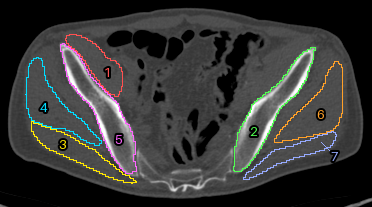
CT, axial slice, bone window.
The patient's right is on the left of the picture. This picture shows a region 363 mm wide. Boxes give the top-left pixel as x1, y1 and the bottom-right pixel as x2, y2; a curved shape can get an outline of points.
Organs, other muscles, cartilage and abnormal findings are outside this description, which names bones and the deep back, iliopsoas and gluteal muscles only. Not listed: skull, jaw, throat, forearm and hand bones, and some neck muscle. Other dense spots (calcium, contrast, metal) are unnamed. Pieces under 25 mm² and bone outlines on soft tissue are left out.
Pelvic level.
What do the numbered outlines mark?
1: right iliopsoas
2: left ilium
3: right gluteus maximus
4: right gluteus medius
5: right ilium
6: left gluteus medius
7: left gluteus maximus
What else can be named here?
Sacrum: outline 231,149 231,171 225,174 225,179 210,179 199,189 179,187 172,191 165,182 150,182 141,176 137,163 139,151 163,176 188,169 207,172 213,170
Left gluteus minimus: outline 320,55 327,55 333,62 315,93 295,113 280,119 282,107 307,83 314,60
Right gluteus minimus: outline 49,49 58,54 65,79 87,104 92,120 80,116 57,90 46,66 45,52
Left iliopsoas: x1=245 y1=37 x2=309 y2=94